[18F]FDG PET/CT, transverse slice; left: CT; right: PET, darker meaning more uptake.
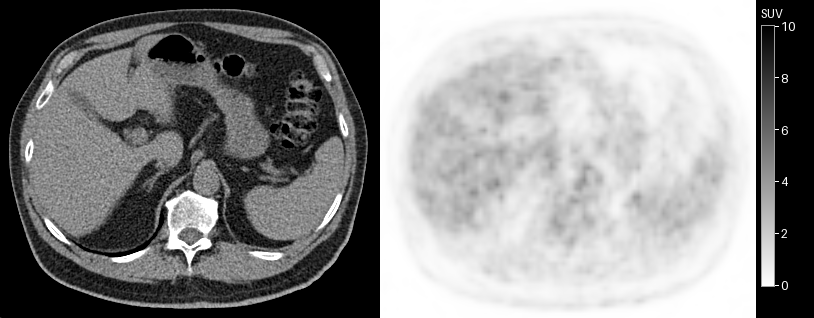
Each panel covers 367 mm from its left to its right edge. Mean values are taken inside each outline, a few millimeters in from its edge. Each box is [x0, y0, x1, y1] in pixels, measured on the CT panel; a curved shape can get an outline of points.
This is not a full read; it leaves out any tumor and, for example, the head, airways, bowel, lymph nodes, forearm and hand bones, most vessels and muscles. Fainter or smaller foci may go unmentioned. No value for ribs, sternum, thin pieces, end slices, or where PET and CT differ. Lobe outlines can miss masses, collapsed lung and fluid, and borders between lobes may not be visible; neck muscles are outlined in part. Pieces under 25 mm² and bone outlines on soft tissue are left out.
Abdomen.
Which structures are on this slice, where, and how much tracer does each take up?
Structures:
- Right adrenal gland: [144, 169, 164, 190]
- Gallbladder: [70, 92, 98, 119]
- Liver: [31, 35, 183, 234]; SUVmean about 2.6
- Spleen: [245, 137, 343, 239]; SUVmean about 2.2, below the liver
- Stomach: outline 171,32 179,32 195,41 209,58 210,70 216,79 250,98 256,120 269,135 263,153 252,157 228,153 224,111 203,85 180,83 167,88 153,76 145,63 145,51 157,38; SUVmean about 1.5, below the liver
- Aorta: [193, 166, 219, 194]; SUVmean about 2.9, similar to the liver
- Inferior vena cava: [156, 157, 173, 168]
- Portal and splenic vein: [130, 128, 147, 144] and [273, 169, 280, 174]
- Left deep back muscles: [196, 248, 269, 281]; SUVmean about 1.0
- Right deep back muscles: [114, 252, 183, 277]; SUVmean about 1.1
- Vertebra: [165, 191, 216, 270]; SUVmean about 2.5
- Right ribs: [37, 83, 52, 107] and [27, 140, 32, 159] and [45, 217, 67, 242] and [111, 251, 143, 261]
- Left ribs: [339, 114, 347, 134] and [319, 194, 341, 227] and [251, 252, 283, 259]